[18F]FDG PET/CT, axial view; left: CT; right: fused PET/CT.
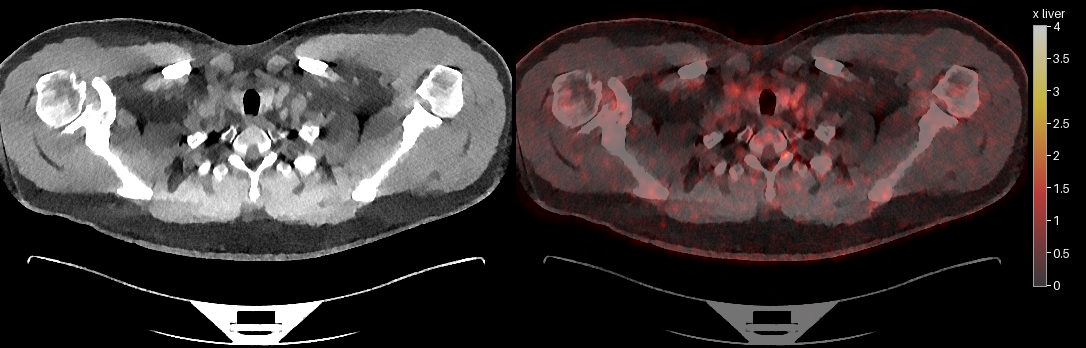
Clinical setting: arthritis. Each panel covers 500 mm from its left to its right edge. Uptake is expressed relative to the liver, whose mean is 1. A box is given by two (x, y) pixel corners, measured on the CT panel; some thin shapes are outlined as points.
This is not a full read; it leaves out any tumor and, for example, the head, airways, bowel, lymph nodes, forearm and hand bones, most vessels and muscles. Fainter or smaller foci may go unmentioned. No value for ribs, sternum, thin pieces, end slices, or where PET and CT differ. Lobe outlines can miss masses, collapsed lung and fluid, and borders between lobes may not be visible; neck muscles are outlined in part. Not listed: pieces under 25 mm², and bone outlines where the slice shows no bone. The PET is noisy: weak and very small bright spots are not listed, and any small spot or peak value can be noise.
Lower neck and top of the chest.
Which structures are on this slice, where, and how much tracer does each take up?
On this slice:
Left thyroid lobe: (252, 83)-(274, 106)
Right thyroid lobe: (232, 81)-(251, 108)
Left deep back muscles: (260, 168)-(291, 204); mean uptake 0.4 times the liver's
Right deep back muscles: (214, 170)-(248, 204); mean uptake 0.4 times the liver's
Left clavicle: (295, 56)-(324, 74); mean uptake 0.4 times the liver's
Right clavicle: (164, 58)-(195, 77); mean uptake 0.1 times the liver's
Left humerus: (421, 66)-(463, 117); mean uptake 0.4 times the liver's
Right humerus: (37, 70)-(85, 126); mean uptake 0.4 times the liver's
Left scapula: outline (418, 101) (440, 115) (443, 121) (436, 128) (427, 128) (420, 133) (412, 148) (393, 165) (369, 201) (355, 200) (356, 190) (374, 178) (401, 151) (407, 132) (405, 121); mean uptake 0.4 times the liver's
Right scapula: outline (95, 76) (102, 78) (108, 86) (114, 110) (106, 124) (106, 149) (125, 167) (130, 178) (151, 192) (149, 200) (136, 201) (127, 197) (118, 176) (87, 146) (84, 136) (80, 132) (67, 134) (63, 131) (63, 126) (76, 118) (84, 106) (95, 112) (103, 109) (100, 92) (92, 85); mean uptake 0.4 times the liver's
Vertebrae (parts of two levels): (235, 127)-(269, 152) and (264, 155)-(275, 161) and (230, 156)-(241, 163) and (259, 161)-(274, 172) and (232, 162)-(244, 171) and (275, 162)-(291, 177) and (215, 164)-(229, 180); mean uptake 0.8 times the liver's
Right ribs: (224, 130)-(235, 138) and (188, 133)-(206, 147) and (199, 162)-(209, 172)
Left ribs: (298, 126)-(317, 143) and (269, 130)-(281, 138) and (295, 157)-(314, 169)